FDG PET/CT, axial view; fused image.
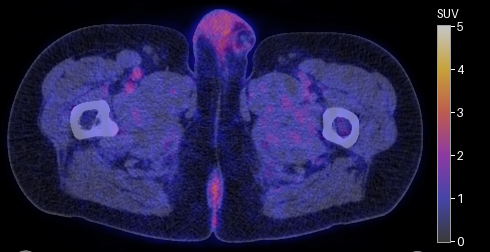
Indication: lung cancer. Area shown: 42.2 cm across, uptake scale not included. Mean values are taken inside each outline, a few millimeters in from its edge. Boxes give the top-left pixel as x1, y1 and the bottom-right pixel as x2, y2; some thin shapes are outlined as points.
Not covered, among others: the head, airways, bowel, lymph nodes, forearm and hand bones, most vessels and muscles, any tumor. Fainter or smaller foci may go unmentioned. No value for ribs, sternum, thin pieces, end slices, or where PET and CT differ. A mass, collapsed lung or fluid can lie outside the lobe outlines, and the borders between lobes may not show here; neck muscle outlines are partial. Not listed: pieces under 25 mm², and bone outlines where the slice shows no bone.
Upper thighs.
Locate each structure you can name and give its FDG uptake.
| Structure | Location | Uptake |
|---|---|---|
| left gluteus maximus | x1=267 y1=159 x2=361 y2=215 | SUVmean about 0.7 |
| right gluteus maximus | x1=65 y1=153 x2=166 y2=212 | SUVmean about 0.6 |
| left femur | x1=323 y1=107 x2=359 y2=147 | SUVmean about 1.0 |
| right femur | x1=70 y1=100 x2=117 y2=138 | SUVmean about 0.8 |